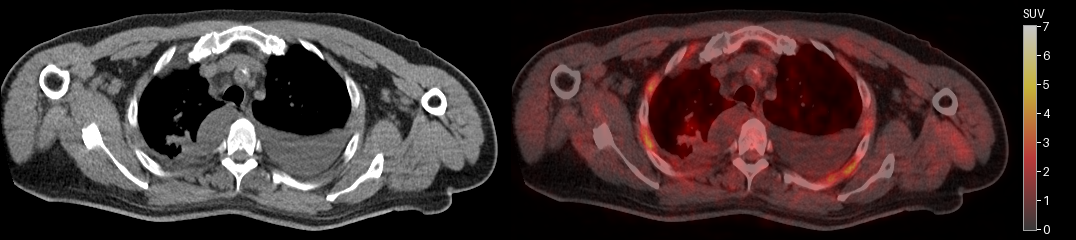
PET/CT with FDG, transverse slice; left: CT; right: fused PET/CT.
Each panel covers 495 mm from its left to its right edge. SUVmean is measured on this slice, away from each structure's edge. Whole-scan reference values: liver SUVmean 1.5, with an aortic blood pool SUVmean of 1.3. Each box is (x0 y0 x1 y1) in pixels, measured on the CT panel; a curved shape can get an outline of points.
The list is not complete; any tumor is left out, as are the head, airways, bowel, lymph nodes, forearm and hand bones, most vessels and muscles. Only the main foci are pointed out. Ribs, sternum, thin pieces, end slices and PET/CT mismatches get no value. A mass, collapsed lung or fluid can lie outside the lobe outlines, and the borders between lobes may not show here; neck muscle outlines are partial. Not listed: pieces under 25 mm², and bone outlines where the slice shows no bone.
Thoracic level.
Left lower lobe at (288 130 328 134). The left upper lobe is at (252 46 350 131), SUVmean about 0.8, below the liver. Right upper lobe, (138 66 221 157), SUVmean about 0.8, below the liver. Left deep back muscles (243 170 274 194): SUVmean about 0.8. Right deep back muscles (200 167 234 191): SUVmean about 1.2. Left humerus (421 88 446 114): SUVmean about 0.5. Right humerus, (39 64 69 98), SUVmean about 0.4. The left scapula is at outline 378,153 382,154 383,164 377,177 360,182 353,190 340,193 332,200 327,198 328,195 352,185 366,172, SUVmean about 0.7. The right scapula is at outline 90,122 97,127 112,156 133,176 145,182 145,188 127,177 103,149 86,145 82,127, SUVmean about 0.9. The sternum is at (212 26 271 52). Vertebrae (parts of two levels) (234 120 250 125) and (228 124 254 154) and outline 226,158 235,164 254,160 256,166 248,169 240,177 237,186 237,177 221,162: SUVmean about 1.7. Right ribs at (189 47 199 62) and (154 49 174 73) and (129 100 136 125) and (218 142 223 150) and (137 150 165 174). Left ribs at (301 41 323 59) and (346 78 359 106) and (345 135 357 162) and (272 171 313 188).
Focal uptake in the chest, right of the midline, next to the right upper lobe and a right rib, at (131 127 143 153): peak SUV 4.0 in this picture. A focus of increased uptake lies in the chest, right of the midline, next to the right upper lobe, at (136 79 145 94); peak SUV 3.9 in this picture. A focus of increased uptake lies in the chest, left of the midline, next to a left rib, at (331 159 345 175); peak SUV 3.9 in this picture. A focus of increased uptake lies in the chest, left of the midline, at (315 174 326 183); peak SUV 3.3 in this picture.